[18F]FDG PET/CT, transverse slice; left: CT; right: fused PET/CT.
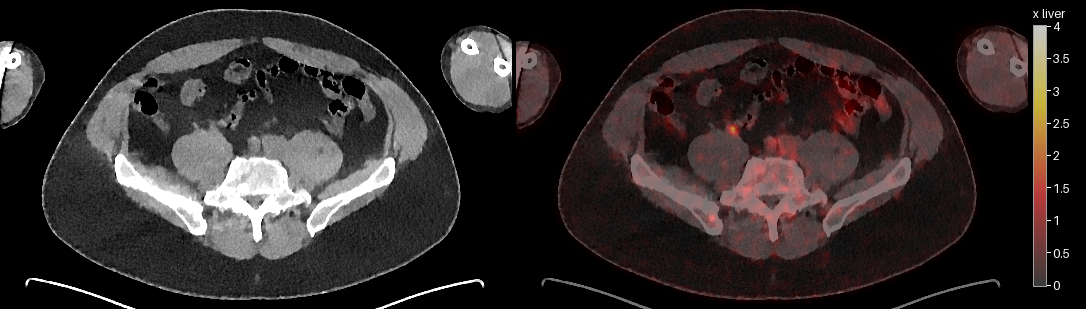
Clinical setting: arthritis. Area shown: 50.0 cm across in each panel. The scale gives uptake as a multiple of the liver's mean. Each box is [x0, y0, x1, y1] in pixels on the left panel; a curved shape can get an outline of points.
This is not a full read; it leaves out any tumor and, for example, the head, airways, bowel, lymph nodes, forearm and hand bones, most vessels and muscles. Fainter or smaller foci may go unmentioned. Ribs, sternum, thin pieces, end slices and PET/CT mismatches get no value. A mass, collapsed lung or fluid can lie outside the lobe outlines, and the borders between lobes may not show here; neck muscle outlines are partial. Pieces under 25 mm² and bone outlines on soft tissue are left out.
Pelvis.
Left iliac artery: [261, 135, 282, 146]. Left common iliac vein at [266, 147, 276, 155]. Left deep back muscles [264, 218, 303, 255]: mean uptake 0.3 times the liver's. Right deep back muscles, [209, 215, 251, 255], mean uptake 0.2 times the liver's. The left gluteus medius is at outline 371,193 374,193 376,197 367,206 339,220 334,220 338,210 355,199. Right gluteus medius outline 129,189 145,193 173,210 180,219 180,225 171,225 127,198 124,192: mean uptake 0.2 times the liver's. Left psoas [283, 132, 339, 185]: mean uptake 0.2 times the liver's. The left iliopsoas is at outline 371,161 373,168 353,185 333,194 324,194 324,190 331,184 347,178. Right iliopsoas, [132, 132, 230, 192], mean uptake 0.2 times the liver's. The left ilium is at outline 388,157 393,157 397,166 392,182 339,206 321,230 314,236 308,234 305,223 321,201 357,188, mean uptake 0.3 times the liver's. The right ilium is at outline 116,154 123,154 132,168 155,188 197,203 206,223 205,234 196,236 168,205 116,179 113,171, mean uptake 0.3 times the liver's. Vertebra, [204, 158, 311, 242], mean uptake 0.6 times the liver's.